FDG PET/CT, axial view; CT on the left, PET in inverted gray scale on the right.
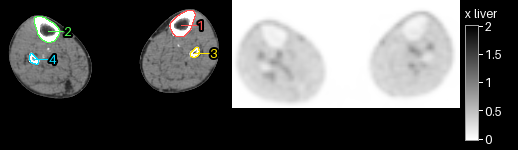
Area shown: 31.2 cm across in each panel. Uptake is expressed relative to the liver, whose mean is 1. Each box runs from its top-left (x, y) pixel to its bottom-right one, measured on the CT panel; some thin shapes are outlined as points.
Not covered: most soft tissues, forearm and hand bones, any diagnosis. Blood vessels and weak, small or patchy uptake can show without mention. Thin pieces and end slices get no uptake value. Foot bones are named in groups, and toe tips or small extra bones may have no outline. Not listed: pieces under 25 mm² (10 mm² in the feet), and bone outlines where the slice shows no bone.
The slice passes through the lower legs.
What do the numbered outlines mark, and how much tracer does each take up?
1: left tibia, mean uptake 0.2 times the liver's
2: right tibia, mean uptake 0.2 times the liver's
3: left fibula
4: right fibula